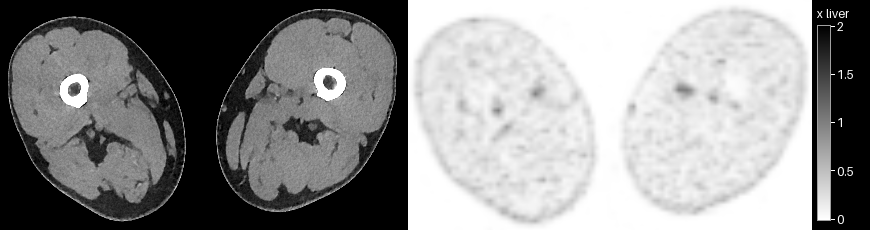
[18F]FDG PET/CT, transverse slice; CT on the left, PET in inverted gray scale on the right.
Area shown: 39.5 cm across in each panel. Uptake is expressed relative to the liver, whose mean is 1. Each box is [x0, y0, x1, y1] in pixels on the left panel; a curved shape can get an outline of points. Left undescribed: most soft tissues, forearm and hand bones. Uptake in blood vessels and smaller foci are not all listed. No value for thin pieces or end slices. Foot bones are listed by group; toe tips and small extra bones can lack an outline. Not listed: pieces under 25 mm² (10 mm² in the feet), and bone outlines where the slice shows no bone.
Thigh level.
Outlined structures:
- Left femur: [314, 67, 346, 100]; mean uptake 0.1 times the liver's
- Right femur: [59, 73, 88, 107]; mean uptake 0.1 times the liver's